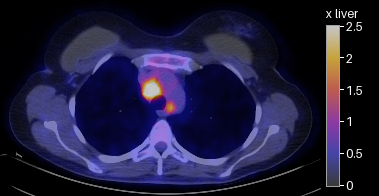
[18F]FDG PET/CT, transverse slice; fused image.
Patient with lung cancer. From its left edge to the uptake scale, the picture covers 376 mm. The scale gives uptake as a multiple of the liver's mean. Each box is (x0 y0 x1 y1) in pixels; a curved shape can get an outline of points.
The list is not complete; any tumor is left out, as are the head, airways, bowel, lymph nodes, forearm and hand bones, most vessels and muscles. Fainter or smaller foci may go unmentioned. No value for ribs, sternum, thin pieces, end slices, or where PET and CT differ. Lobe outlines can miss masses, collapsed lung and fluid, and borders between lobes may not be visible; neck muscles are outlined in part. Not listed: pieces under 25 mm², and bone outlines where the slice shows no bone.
Thoracic level.
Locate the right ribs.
At (93 54 110 73) and (70 97 74 116) and (74 127 85 143) and outline 147,138 149,140 148,144 132,157 118,161 105,161 100,158 100,156 104,155 119,156 125,154 139,146.
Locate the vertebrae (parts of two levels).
At (150 121 172 142) and (133 142 159 161) and (162 142 186 161) and (154 156 164 174).
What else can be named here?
Right deep back muscles: (133 158 156 172); mean uptake 0.3 times the liver's
Right scapula: outline 45,121 54,121 62,142 97,164 101,171 90,169 80,156 66,148 55,132 45,126
Left ribs: (225 64 243 82) and (255 106 260 122) and (242 129 256 148) and outline 173,139 194,156 209,160 219,158 224,160 218,164 204,164 188,159 174,146
Left scapula: outline 271,125 276,125 278,127 277,131 270,134 255,152 240,159 227,175 221,175 240,158 258,148 263,142
Right upper lobe: (76 58 157 154); mean uptake 0.2 times the liver's
Left upper lobe: (169 66 254 157); mean uptake 0.2 times the liver's
Left deep back muscles: (164 158 188 172); mean uptake 0.3 times the liver's
Sternum: (143 54 189 69)
Aorta: (167 83 184 109)
There is a focus of increased uptake in the chest, near the midline, next to the right upper lobe (peak above 2.5 times the liver's mean, the top of the scale), at (142 78 162 99). Focal uptake in the chest, near the midline, next to the aorta, at (166 104 172 111): peak uptake 1.9 times the liver's mean.